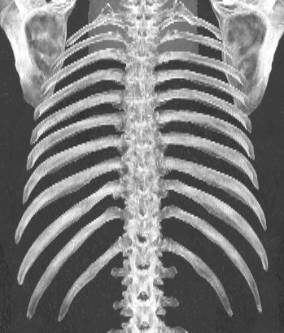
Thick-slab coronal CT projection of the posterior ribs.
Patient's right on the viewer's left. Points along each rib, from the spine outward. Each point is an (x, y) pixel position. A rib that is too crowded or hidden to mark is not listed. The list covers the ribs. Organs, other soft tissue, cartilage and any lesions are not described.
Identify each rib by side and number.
Right 1st rib: (114, 13)
Left 1st rib: (172, 9) (193, 16)
Right 2nd rib: (114, 22) (72, 39)
Left 2nd rib: (172, 19) (214, 30)
Right 3rd rib: (114, 36) (93, 40) (71, 50)
Left 3rd rib: (172, 34) (193, 37) (213, 42)
Right 4th rib: (113, 53) (91, 58) (69, 69)
Left 4th rib: (170, 55) (191, 57) (212, 62)
Right 5th rib: (111, 73) (89, 79) (68, 90)
Left 5th rib: (169, 73) (190, 75) (210, 81)
Right 6th rib: (110, 96) (89, 102) (68, 111)
Left 6th rib: (168, 94) (189, 93) (210, 100)
Right 7th rib: (110, 118) (89, 122) (69, 131)
Left 7th rib: (168, 116) (189, 116) (210, 123)
Right 8th rib: (111, 141) (91, 146) (70, 155)
Left 8th rib: (170, 138) (190, 140) (212, 148)
Right 9th rib: (112, 164) (92, 172) (71, 184)
Left 9th rib: (171, 163) (192, 169) (213, 177)
Right 10th rib: (113, 188) (92, 200) (71, 215)
Left 10th rib: (171, 185) (192, 193) (213, 205)
Right 11th rib: (113, 213) (92, 226) (71, 246)
Left 11th rib: (171, 210) (192, 220) (213, 234)
Right 12th rib: (113, 250) (92, 270) (72, 292)
Left 12th rib: (171, 245) (192, 259) (213, 280)